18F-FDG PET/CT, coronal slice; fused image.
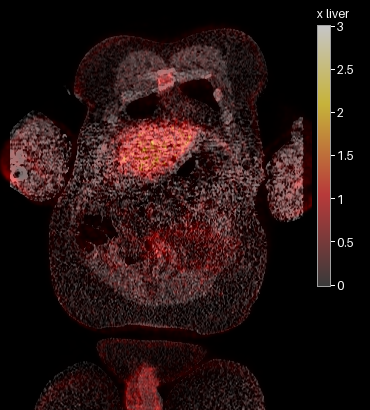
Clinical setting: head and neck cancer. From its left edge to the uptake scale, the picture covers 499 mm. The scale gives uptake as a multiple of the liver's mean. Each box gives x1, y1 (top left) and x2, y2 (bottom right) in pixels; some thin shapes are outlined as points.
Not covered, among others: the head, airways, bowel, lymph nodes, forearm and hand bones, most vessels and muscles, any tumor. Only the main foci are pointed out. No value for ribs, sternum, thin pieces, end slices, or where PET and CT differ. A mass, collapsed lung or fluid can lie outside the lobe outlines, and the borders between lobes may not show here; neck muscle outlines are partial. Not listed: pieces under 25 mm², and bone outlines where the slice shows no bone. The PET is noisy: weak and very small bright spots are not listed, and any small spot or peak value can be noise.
The plane lies in the front part of the trunk.
Liver x1=115 y1=129 x2=204 y2=189: mean uptake on this slice 0.9 times the whole liver's mean. Right middle lobe at x1=129 y1=98 x2=155 y2=119. Left upper lobe: x1=180 y1=82 x2=216 y2=110. The stomach is at x1=174 y1=154 x2=196 y2=179, mean uptake 0.0 times the liver's. Right humerus: x1=9 y1=149 x2=14 y2=159. Sternum at x1=157 y1=67 x2=176 y2=90.